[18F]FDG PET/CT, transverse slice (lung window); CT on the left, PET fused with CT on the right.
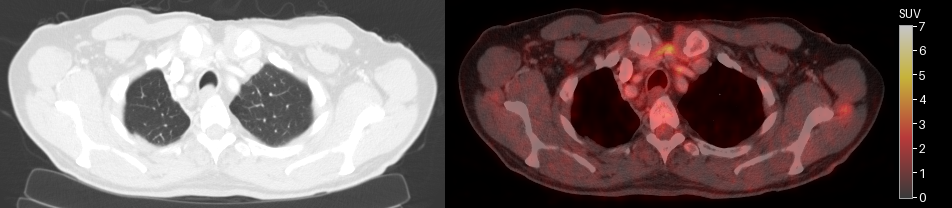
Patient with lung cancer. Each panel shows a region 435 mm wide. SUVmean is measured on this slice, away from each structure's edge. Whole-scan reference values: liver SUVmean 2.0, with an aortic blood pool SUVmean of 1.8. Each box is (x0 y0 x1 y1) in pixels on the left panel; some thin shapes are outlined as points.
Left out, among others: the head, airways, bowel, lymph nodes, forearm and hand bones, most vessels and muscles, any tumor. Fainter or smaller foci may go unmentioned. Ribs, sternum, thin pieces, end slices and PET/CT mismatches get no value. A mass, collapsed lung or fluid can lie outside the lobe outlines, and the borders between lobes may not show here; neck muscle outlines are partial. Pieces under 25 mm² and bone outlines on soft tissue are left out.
The slice passes through the chest.
Left upper lobe (229 64 313 146): SUVmean about 0.5, well below the liver. Right upper lobe (123 68 189 146): SUVmean about 0.4, well below the liver. Left thyroid lobe: (216 50 225 61). Right thyroid lobe at (191 58 210 68). Left deep back muscles, (221 148 251 170), SUVmean about 0.7. The right deep back muscles are at (178 145 209 169), SUVmean about 1.0. Left clavicle, (235 32 260 56), SUVmean about 1.9. Right clavicle, (180 27 202 55), SUVmean about 1.1. Left scapula outline 371,105 378,105 384,114 362,129 351,157 353,169 340,173 344,154 331,150 349,137 360,113 and (288 150 328 171): SUVmean about 1.1. Right scapula, outline 59,100 73,102 78,108 83,131 96,145 109,147 91,149 89,166 77,162 82,145 73,118 57,108 and (112 149 146 172), SUVmean about 0.8. The sternum is at (201 33 209 43). Vertebrae (parts of two levels), (201 98 229 129) and outline 200,134 205,134 210,141 220,141 232,136 234,136 234,140 220,150 215,161 209,148 198,140 and (224 134 233 137) and (237 142 249 154), SUVmean about 2.3. Right ribs: (147 53 168 69) and (112 79 128 100) and (112 116 132 143). Left ribs at (269 54 293 70) and (309 78 325 104) and (312 113 326 133) and (246 139 300 157).
A focus of increased uptake lies in the chest, near the midline, next to the left thyroid lobe, at (207 44 227 55); peak SUV 4.4 in this picture.